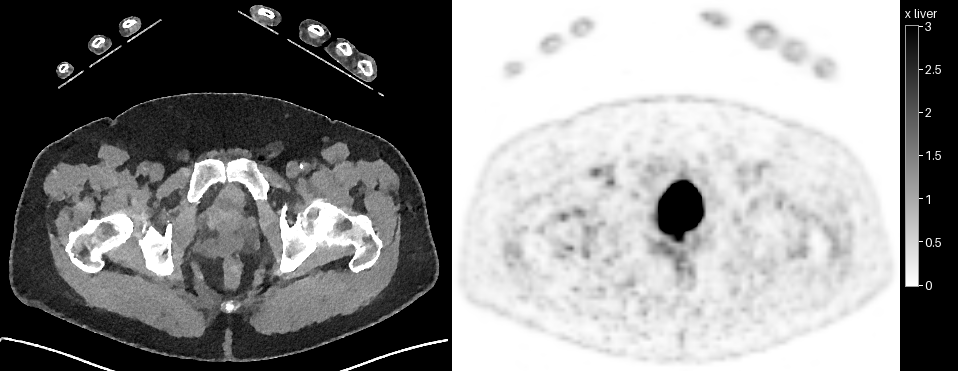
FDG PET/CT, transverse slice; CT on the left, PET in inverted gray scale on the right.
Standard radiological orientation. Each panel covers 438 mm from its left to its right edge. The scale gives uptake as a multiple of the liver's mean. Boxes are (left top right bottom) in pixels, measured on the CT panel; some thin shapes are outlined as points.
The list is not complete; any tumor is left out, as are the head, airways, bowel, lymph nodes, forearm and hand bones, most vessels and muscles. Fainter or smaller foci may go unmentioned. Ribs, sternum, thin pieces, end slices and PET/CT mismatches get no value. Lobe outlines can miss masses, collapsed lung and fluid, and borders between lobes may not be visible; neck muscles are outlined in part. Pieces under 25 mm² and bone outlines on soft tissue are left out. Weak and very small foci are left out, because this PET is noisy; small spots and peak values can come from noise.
Pelvic level.
[{"structure": "urinary bladder", "location": "(213 187 244 210)", "uptake": "peak above 3 times the liver's mean, the top of the scale"}, {"structure": "left femoral artery", "location": "(300 161 309 171)"}, {"structure": "right femoral artery", "location": "(139 163 148 173)"}, {"structure": "left femoral vein", "location": "(286 161 299 177)"}, {"structure": "right femoral vein", "location": "(149 163 163 179)"}, {"structure": "left gluteus maximus", "location": "(253 265 391 333)", "uptake": "mean uptake 0.3 times the liver's"}, {"structure": "right gluteus maximus", "location": "(67 271 203 336)", "uptake": "mean uptake 0.3 times the liver's"}, {"structure": "left iliopsoas", "location": "(307 168 352 207)", "uptake": "mean uptake 0.3 times the liver's"}, {"structure": "right iliopsoas", "location": "(106 172 138 205)", "uptake": "mean uptake 0.3 times the liver's"}, {"structure": "left acetabulum and ischium", "location": "(280 208 316 272)", "uptake": "mean uptake 0.4 times the liver's"}, {"structure": "left pubic bone", "location": "(227 159 267 199)", "uptake": "mean uptake 0.6 times the liver's"}, {"structure": "right ischium", "location": "(141 225 172 275)", "uptake": "mean uptake 0.5 times the liver's"}, {"structure": "right pubic bone", "location": "(187 159 224 204)", "uptake": "mean uptake 0.7 times the liver's"}, {"structure": "coccyx or lowest sacrum", "location": "(222 300 240 312)"}, {"structure": "left femur", "location": "(300 200 382 272)", "uptake": "mean uptake 0.3 times the liver's"}, {"structure": "right femur", "location": "(65 213 134 272)", "uptake": "mean uptake 0.4 times the liver's"}]
On PET there is increased uptake at (204 180 251 241), in or next to the urinary bladder (peak above 3 times the liver's mean, the top of the scale). The bladder's area of uptake on PET is larger than its outline on the CT.